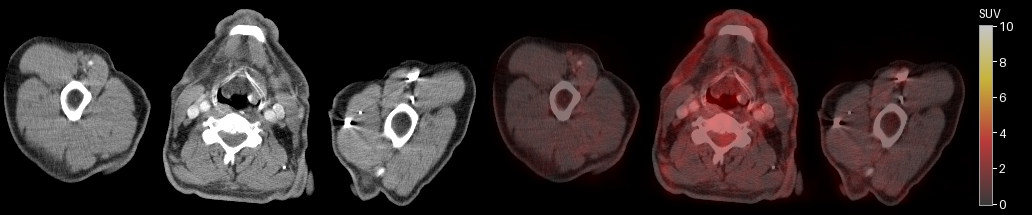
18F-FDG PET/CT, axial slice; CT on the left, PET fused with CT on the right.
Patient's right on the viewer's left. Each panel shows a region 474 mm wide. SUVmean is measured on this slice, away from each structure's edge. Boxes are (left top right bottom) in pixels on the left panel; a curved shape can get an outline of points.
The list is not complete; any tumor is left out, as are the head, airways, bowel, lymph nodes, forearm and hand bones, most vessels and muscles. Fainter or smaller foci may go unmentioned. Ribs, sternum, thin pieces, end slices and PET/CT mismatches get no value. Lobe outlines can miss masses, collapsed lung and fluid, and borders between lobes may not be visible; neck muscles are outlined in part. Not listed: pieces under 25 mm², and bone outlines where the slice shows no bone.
Level of the middle cervical spine.
[{"structure": "left humerus", "location": "(383 103 417 147)", "uptake": "SUVmean about 0.9"}, {"structure": "right humerus", "location": "(61 81 90 120)", "uptake": "SUVmean about 0.8"}, {"structure": "left scapula", "location": "(377 169 383 176)"}, {"structure": "cervical vertebra", "location": "(203 114 260 162)", "uptake": "SUVmean about 2.3"}]